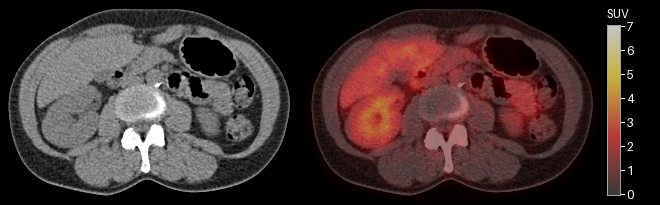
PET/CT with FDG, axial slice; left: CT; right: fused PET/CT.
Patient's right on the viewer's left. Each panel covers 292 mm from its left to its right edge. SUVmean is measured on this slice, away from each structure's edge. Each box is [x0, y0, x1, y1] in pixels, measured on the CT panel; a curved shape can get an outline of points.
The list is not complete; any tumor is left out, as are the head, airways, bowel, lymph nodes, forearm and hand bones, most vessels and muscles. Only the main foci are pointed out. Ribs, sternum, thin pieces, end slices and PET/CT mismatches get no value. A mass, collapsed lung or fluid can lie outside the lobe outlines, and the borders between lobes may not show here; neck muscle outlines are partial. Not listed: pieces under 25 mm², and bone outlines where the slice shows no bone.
Abdomen.
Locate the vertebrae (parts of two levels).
At [147, 95, 165, 116] and [152, 125, 165, 145] and [122, 129, 131, 147] and outline 132,132 142,143 147,141 147,136 151,132 157,138 157,142 151,142 146,147 149,163 147,171 142,169 140,148 137,145 133,147 129,141.
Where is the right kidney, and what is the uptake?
At [42, 86, 97, 147]; SUVmean 2.9, above the liver.
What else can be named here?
Left deep back muscles: [152, 140, 212, 179]; SUVmean 0.6
Liver: [36, 34, 140, 107] and [153, 34, 174, 42]; SUVmean 2.3
Stomach: [179, 35, 237, 76]; SUVmean 0.4, well below the liver
Right psoas: [98, 100, 115, 134]; SUVmean 0.8
Pancreas: [136, 52, 152, 65]
Aorta: [146, 69, 163, 85]; SUVmean 1.5, below the liver
Left kidney: [198, 108, 217, 134]
Inferior vena cava: [124, 77, 137, 84]
Right deep back muscles: [78, 146, 138, 182]; SUVmean 0.6
Left psoas: [167, 97, 191, 130]; SUVmean 0.9